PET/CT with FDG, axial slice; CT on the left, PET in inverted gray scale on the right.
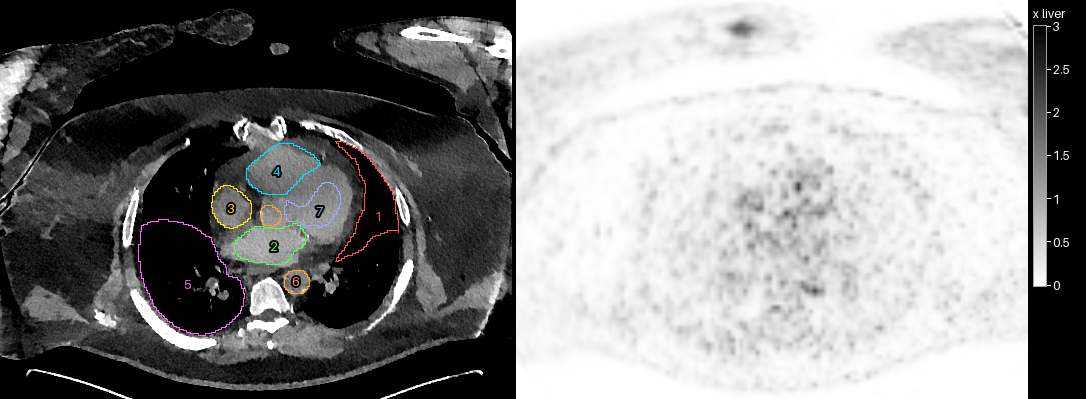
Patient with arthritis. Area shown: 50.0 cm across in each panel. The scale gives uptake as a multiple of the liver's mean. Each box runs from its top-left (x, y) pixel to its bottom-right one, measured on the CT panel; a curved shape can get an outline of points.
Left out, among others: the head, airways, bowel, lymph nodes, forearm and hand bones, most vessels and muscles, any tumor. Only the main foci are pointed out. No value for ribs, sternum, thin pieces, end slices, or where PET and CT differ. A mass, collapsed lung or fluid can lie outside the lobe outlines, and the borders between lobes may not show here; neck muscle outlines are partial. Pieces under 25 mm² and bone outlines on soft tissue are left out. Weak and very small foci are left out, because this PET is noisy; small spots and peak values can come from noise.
The slice passes through the chest.
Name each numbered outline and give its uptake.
1: left upper lobe, mean uptake 0.2 times the liver's
2: left atrium, mean uptake 0.7 times the liver's
3: right atrium, mean uptake 0.8 times the liver's
4: right ventricle, mean uptake 0.6 times the liver's
5: right lower lobe, mean uptake 0.3 times the liver's
6: aorta, mean uptake 0.9 times the liver's
7: left ventricle, mean uptake 0.5 times the liver's
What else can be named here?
Left lower lobe: (301, 231) to (398, 327); mean uptake 0.2 times the liver's
Right middle lobe: (141, 142) to (243, 235); mean uptake 0.2 times the liver's
Myocardium: (284, 165) to (354, 242); mean uptake 0.4 times the liver's
Left deep back muscles: (277, 328) to (319, 350); mean uptake 0.4 times the liver's
Right deep back muscles: (224, 329) to (265, 351); mean uptake 0.4 times the liver's
Right scapula: (96, 313) to (114, 324)
Vertebrae (parts of two levels): (250, 277) to (287, 315) and (250, 319) to (287, 332) and (267, 340) to (272, 349); mean uptake 0.6 times the liver's
Right ribs: (123, 189) to (137, 245) and outline (132, 289) (164, 325) (180, 336) (197, 340) (219, 339) (196, 350) (167, 341) (141, 315) (132, 298)
Left ribs: (336, 129) to (362, 150) and (395, 188) to (408, 224) and outline (408, 260) (411, 260) (413, 265) (410, 276) (404, 290) (392, 307) (398, 277) and (286, 304) to (291, 311)